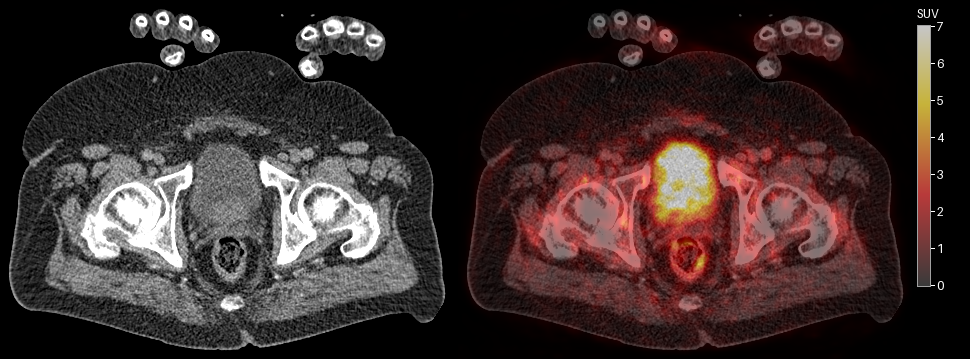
18F-FDG PET/CT, axial view; left: CT; right: fused PET/CT.
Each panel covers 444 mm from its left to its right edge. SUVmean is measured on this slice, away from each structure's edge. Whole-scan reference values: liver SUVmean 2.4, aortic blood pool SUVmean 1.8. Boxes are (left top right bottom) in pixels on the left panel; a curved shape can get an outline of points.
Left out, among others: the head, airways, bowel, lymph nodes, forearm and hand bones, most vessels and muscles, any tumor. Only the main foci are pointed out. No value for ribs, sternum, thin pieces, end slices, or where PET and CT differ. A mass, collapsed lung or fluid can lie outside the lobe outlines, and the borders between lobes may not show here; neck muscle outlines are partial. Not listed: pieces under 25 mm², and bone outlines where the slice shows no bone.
Pelvis.
| Structure | Location | Uptake |
|---|---|---|
| bladder | (191 143 259 216) | peak above the display maximum of SUV 7 |
| left femoral artery | (302 147 314 160) | - |
| right femoral artery | (142 150 152 160) | - |
| left femoral vein | (290 149 301 163) | - |
| right femoral vein | (153 153 164 165) | - |
| left gluteus maximus | (255 247 411 320) | mean SUV 0.7 |
| right gluteus maximus | (54 258 204 323) | mean SUV 0.8 |
| right gluteus medius | (67 219 81 240) | - |
| left iliopsoas muscle | (313 158 355 191) | mean SUV 1.0 |
| right iliopsoas muscle | (108 155 141 175) | mean SUV 1.1 |
| left acetabulum, superior pubic ramus and ischium | outline 262,159 297,179 289,209 298,215 300,213 315,229 314,240 305,245 294,260 284,265 278,263 282,240 281,195 274,186 262,181 258,166 | mean SUV 1.7 |
| right pelvic bone around the acetabulum | outline 188,164 192,166 192,181 175,199 174,235 181,266 173,266 157,252 131,245 130,239 149,229 165,214 165,201 155,179 180,172 | mean SUV 1.6 |
| coccyx or lowest sacrum | (221 296 241 309) | - |
| left femur | (297 182 379 257) | mean SUV 1.0 |
| right femur | (81 182 160 257) | mean SUV 1.1 |
There is increased uptake outside the named organs at (238 258 245 266) (SUV up to 4.7 here).